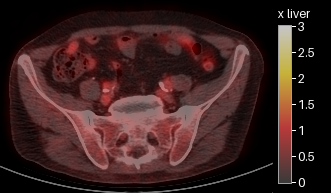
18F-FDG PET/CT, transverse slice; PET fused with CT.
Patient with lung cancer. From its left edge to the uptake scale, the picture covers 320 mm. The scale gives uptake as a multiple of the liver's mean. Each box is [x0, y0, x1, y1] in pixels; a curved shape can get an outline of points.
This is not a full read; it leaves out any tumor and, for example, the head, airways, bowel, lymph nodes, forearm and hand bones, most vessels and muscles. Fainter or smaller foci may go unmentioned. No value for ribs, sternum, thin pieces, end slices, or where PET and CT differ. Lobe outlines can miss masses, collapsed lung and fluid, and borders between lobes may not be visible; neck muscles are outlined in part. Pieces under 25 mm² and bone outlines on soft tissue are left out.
Pelvic level.
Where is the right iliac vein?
At [100, 94, 110, 104].
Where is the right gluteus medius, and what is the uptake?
Outline 21,79 41,101 73,128 76,141 39,124 31,117 21,96; mean uptake 0.3 times the liver's.
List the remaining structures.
Left iliopsoas: outline 230,60 231,71 227,81 217,91 197,103 188,103 184,98 186,93 175,89 170,83 177,75 187,76 191,82 187,92 191,93 218,77; mean uptake 0.3 times the liver's
Right deep back muscles: [112, 162, 133, 173]
Left gluteus maximus: [187, 124, 228, 166]; mean uptake 0.2 times the liver's
Sacrum: [89, 108, 184, 168]; mean uptake 0.5 times the liver's
Right iliopsoas: [40, 76, 99, 110]; mean uptake 0.3 times the liver's
Right iliac artery: [103, 82, 114, 91]
Left ilium: outline 239,45 244,46 248,52 239,71 230,85 200,115 191,147 185,157 177,164 172,164 170,153 174,135 186,119 186,107 206,102 224,87 231,75; mean uptake 0.5 times the liver's
Left iliac artery: [159, 80, 171, 90]
Vertebra: [114, 95, 156, 105]
Left gluteus medius: outline 244,66 247,67 247,80 237,106 209,132 198,136 205,114 232,87; mean uptake 0.3 times the liver's
Left iliac vein: [155, 90, 173, 102]
Right gluteus maximus: [41, 134, 92, 171]; mean uptake 0.3 times the liver's
Right ilium: outline 22,55 28,56 39,85 51,99 66,109 88,112 88,124 99,136 106,158 105,168 97,166 88,157 71,121 32,85 18,62; mean uptake 0.6 times the liver's
Left deep back muscles: [145, 161, 165, 170]